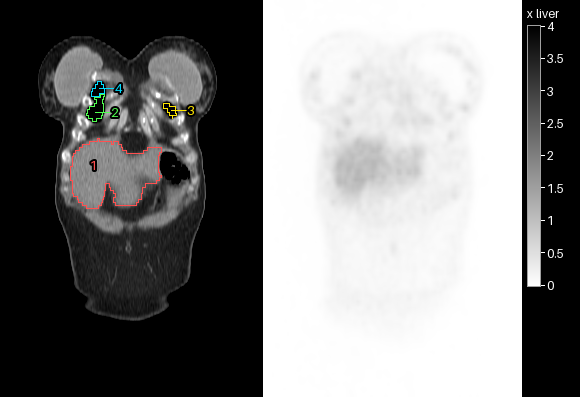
[18F]FDG PET/CT, coronal reformat; CT on the left, PET in inverted gray scale on the right.
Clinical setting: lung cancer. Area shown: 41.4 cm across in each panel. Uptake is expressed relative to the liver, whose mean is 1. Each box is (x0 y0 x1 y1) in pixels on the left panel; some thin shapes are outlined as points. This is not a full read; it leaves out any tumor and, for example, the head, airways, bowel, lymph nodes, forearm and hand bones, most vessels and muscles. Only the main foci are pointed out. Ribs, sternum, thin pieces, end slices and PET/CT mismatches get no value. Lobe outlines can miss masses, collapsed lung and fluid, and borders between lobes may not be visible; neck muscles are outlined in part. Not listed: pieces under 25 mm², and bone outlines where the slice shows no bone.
The plane lies in the front part of the trunk.
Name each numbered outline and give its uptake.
1: liver, here 1.0 times the whole liver's mean
2: middle lobe of the right lung
3: upper lobe of the left lung
4: upper lobe of the right lung
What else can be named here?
Right ribs: (83 97 86 105) and (78 116 81 124) and (72 131 74 137)